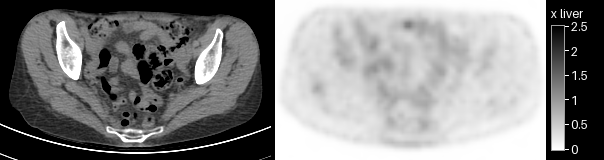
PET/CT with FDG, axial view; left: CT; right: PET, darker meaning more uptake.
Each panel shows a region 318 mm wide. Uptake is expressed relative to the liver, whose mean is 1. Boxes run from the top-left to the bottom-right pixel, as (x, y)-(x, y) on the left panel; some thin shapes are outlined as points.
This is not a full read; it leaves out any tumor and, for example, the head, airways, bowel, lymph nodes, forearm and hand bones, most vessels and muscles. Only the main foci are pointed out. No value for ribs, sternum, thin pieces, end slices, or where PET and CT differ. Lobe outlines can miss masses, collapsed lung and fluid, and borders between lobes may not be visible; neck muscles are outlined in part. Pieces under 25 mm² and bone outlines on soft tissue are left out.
The slice passes through the pelvis.
| Structure | Location | Uptake |
|---|---|---|
| left external iliac artery | (187, 40)-(190, 52) | - |
| right external iliac artery | (83, 27)-(88, 37) | - |
| left external iliac vein | (181, 51)-(189, 64) | - |
| right external iliac vein | (86, 38)-(92, 53) | - |
| left gluteus maximus | outline (246, 81) (244, 89) (229, 108) (177, 129) (170, 127) (176, 116) (209, 94) | mean uptake 0.3 times the liver's |
| right gluteus maximus | outline (33, 76) (45, 80) (79, 101) (99, 119) (104, 131) (99, 132) (55, 110) (39, 93) | mean uptake 0.4 times the liver's |
| left gluteus medius | (211, 28)-(255, 90) | mean uptake 0.3 times the liver's |
| right gluteus medius | outline (30, 24) (37, 27) (41, 60) (51, 77) (61, 84) (35, 76) (28, 69) (22, 45) (24, 32) | mean uptake 0.3 times the liver's |
| left gluteus minimus | (214, 30)-(235, 79) | mean uptake 0.3 times the liver's |
| right gluteus minimus | (39, 23)-(61, 71) | mean uptake 0.3 times the liver's |
| left iliopsoas | outline (218, 19) (224, 21) (223, 26) (214, 32) (207, 46) (194, 56) (190, 50) (191, 43) | mean uptake 0.3 times the liver's |
| right iliopsoas | (54, 14)-(84, 49) | mean uptake 0.4 times the liver's |
| left ilium | (195, 29)-(222, 84) | mean uptake 0.6 times the liver's |
| right ilium | (56, 22)-(81, 79) | mean uptake 0.7 times the liver's |
| sacrum | (106, 127)-(162, 141) | mean uptake 0.4 times the liver's |